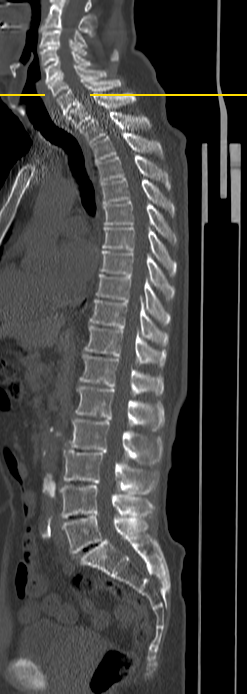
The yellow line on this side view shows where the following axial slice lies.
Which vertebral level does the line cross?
Level: C7.
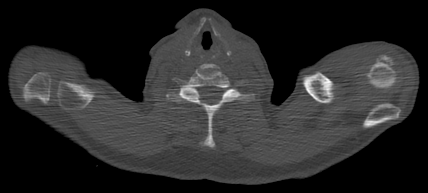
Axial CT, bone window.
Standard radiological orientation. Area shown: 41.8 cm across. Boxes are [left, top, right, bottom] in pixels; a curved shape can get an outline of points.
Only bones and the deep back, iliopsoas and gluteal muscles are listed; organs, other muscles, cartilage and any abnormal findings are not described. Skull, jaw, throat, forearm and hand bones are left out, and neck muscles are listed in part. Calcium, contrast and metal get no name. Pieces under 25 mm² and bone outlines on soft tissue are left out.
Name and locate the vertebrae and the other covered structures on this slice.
[{"structure": "part of C6", "location": "[200, 64, 216, 68]"}, {"structure": "C7", "location": "[174, 69, 230, 103] and [221, 95, 236, 102] and [235, 79, 245, 85]"}, {"structure": "part of T1", "location": "[204, 104, 220, 146] and [224, 89, 253, 102] and [166, 92, 179, 102]"}, {"structure": "left clavicle", "location": "[303, 72, 347, 103]"}, {"structure": "right clavicle", "location": "[57, 82, 95, 108]"}, {"structure": "left humerus", "location": "[366, 55, 397, 94]"}, {"structure": "left scapula", "location": "[363, 93, 399, 128] and [332, 81, 341, 91]"}, {"structure": "right scapula", "location": "[23, 72, 50, 103]"}, {"structure": "left paraspinal muscles (part)", "location": "[218, 109, 242, 145]"}, {"structure": "right paraspinal muscles (part)", "location": "[172, 107, 200, 140]"}]